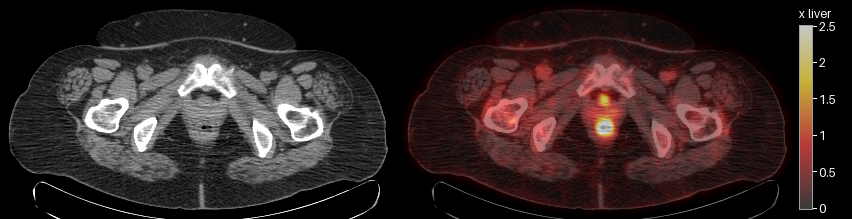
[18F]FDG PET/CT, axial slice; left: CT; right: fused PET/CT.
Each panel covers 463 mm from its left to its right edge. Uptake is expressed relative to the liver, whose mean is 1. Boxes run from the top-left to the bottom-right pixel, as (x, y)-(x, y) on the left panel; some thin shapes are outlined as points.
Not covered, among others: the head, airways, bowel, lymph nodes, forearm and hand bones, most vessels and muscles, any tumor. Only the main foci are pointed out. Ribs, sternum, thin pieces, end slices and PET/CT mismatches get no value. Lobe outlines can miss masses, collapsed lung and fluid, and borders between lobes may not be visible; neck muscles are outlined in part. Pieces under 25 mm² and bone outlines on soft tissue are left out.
Pelvis.
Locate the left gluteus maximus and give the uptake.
At (230, 142)-(326, 182); mean uptake 0.2 times the liver's.
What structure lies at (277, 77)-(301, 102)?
Left iliopsoas, mean uptake 0.3 times the liver's.
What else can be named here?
Left pubic bone: (207, 64)-(235, 97); mean uptake 0.5 times the liver's
Left ischium: (253, 120)-(271, 157); mean uptake 0.6 times the liver's
Left femoral vein: (260, 72)-(270, 81)
Right gluteus maximus: (81, 133)-(176, 180); mean uptake 0.3 times the liver's
Right ischium: (134, 118)-(156, 151); mean uptake 0.7 times the liver's
Right iliopsoas: (110, 71)-(134, 94); mean uptake 0.3 times the liver's
Right femur: (86, 97)-(128, 132); mean uptake 0.7 times the liver's
Right femoral artery: (138, 67)-(142, 72)
Right pubic bone: (178, 64)-(205, 95); mean uptake 0.6 times the liver's
Left femur: (277, 103)-(322, 140); mean uptake 0.5 times the liver's
Left femoral artery: (270, 72)-(276, 78)
There is also increased uptake at (198, 119)-(213, 132) (peak above 2.5 times the liver's mean, the top of the scale).